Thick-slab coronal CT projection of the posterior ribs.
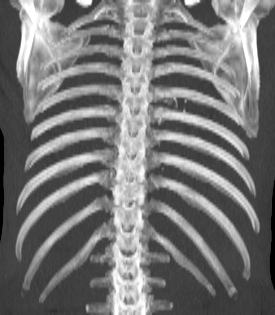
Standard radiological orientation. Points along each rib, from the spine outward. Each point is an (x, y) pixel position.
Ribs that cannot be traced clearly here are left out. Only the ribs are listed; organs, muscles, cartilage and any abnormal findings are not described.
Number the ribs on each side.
Right 1st rib: (112, 5) (91, 11)
Left 1st rib: (171, 7)
Right 2nd rib: (112, 15) (69, 27)
Left 2nd rib: (170, 16)
Right 3rd rib: (110, 31) (89, 31)
Left 3rd rib: (168, 35) (188, 35)
Right 4th rib: (108, 50) (87, 50)
Left 4th rib: (167, 50) (187, 51)
Right 5th rib: (107, 67) (86, 67)
Left 5th rib: (165, 67) (186, 69) (207, 77)
Right 6th rib: (106, 90) (86, 89) (65, 95)
Left 6th rib: (165, 92) (185, 94) (206, 100)
Right 7th rib: (105, 110) (84, 112) (63, 118)
Left 7th rib: (164, 113) (184, 117) (205, 123)
Right 8th rib: (104, 133) (83, 134) (62, 141)
Left 8th rib: (162, 135) (183, 139) (204, 146)
Right 9th rib: (103, 157) (82, 160) (60, 168)
Left 9th rib: (161, 158) (181, 163) (202, 173)
Right 10th rib: (101, 176) (80, 184) (58, 195)
Left 10th rib: (159, 180) (179, 188) (200, 201)
Right 11th rib: (100, 203) (78, 216) (57, 233)
Left 11th rib: (158, 205) (178, 219) (199, 241)
Right 12th rib: (99, 234) (79, 258) (58, 276)
Left 12th rib: (157, 237) (179, 256) (200, 276)